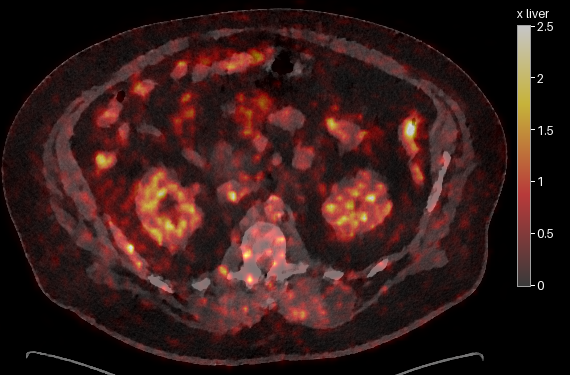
[18F]FDG PET/CT, axial view; fused image.
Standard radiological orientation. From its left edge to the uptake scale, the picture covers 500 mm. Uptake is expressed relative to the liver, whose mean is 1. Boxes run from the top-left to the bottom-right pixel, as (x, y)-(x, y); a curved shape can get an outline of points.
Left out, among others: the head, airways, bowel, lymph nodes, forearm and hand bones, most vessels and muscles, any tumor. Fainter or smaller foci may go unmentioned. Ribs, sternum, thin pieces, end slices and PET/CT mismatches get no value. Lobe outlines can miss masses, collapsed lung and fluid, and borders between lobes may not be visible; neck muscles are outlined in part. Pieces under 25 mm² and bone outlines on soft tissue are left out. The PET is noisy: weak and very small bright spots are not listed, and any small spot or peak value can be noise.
The slice passes through the abdomen.
| Structure | Location | Uptake |
|---|---|---|
| left kidney | (322, 169)-(390, 234) | about 0.9 x liver |
| right kidney | (135, 167)-(201, 245) | about 1.1 x liver |
| liver | outline (113, 227) (120, 230) (131, 248) (145, 261) (145, 264) (133, 261) (118, 246) (113, 237) | - |
| pancreas | (215, 144)-(257, 175) | about 0.3 x liver |
| stomach with its contents | (267, 52)-(300, 76) | - |
| aorta | (264, 196)-(284, 215) | about 0.8 x liver |
| IVC | (218, 179)-(248, 200) | about 0.8 x liver |
| left paraspinal muscles | (277, 273)-(351, 324) | about 0.4 x liver |
| right paraspinal muscles | (192, 284)-(262, 329) | about 0.3 x liver |
| left psoas muscle | (291, 237)-(305, 258) | - |
| right psoas muscle | (228, 242)-(237, 263) | - |
| vertebra | (227, 221)-(306, 288) | about 0.6 x liver |
| right ribs | (147, 276)-(170, 290) and (192, 279)-(208, 289) | - |
| left ribs | (426, 167)-(445, 210) and (368, 259)-(387, 276) and (324, 270)-(342, 278) | - |
Increased uptake in or close to the left kidney lies at (368, 196)-(373, 199); peak above the display maximum of 2.5 x liver.
There is also increased uptake at (406, 123)-(414, 135) (peak above the display maximum of 2.5 x liver), outside the named organs.